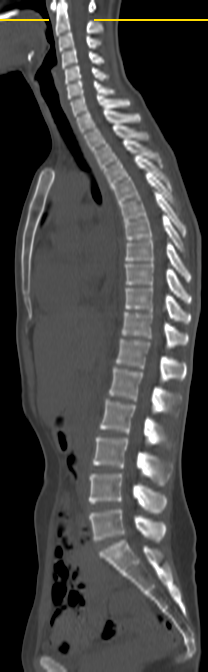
Sagittal CT along the spine; the yellow line, broken over the vertebra, marks the level of the next picture.
The line runs through the body of C2.
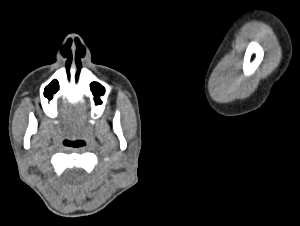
Axial CT, soft-tissue window.
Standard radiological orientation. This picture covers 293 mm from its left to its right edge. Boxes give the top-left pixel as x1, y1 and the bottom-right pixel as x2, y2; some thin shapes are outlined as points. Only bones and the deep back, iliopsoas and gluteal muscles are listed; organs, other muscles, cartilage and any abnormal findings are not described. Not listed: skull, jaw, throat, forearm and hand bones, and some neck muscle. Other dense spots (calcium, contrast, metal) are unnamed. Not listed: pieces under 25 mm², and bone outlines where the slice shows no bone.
[{"structure": "C2 vertebra", "location": "x1=52 y1=153 x2=95 y2=172"}, {"structure": "left humerus", "location": "x1=243 y1=42 x2=262 y2=76"}]